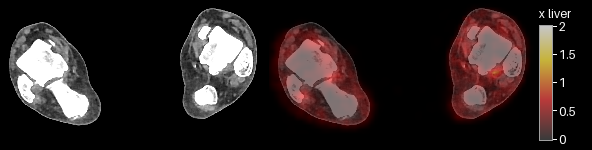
FDG PET/CT, transverse slice; CT on the left, PET fused with CT on the right.
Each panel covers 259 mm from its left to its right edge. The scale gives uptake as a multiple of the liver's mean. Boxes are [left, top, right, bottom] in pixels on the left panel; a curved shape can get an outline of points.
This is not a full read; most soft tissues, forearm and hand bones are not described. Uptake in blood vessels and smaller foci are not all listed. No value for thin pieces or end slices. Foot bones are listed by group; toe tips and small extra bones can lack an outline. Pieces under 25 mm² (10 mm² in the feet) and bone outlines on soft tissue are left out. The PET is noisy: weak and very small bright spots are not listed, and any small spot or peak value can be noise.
The slice passes through the ankles or feet.
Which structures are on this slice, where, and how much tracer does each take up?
| Structure | Location | Uptake |
|---|---|---|
| left fibula | [234, 47, 253, 75] | mean uptake 0.2 times the liver's |
| right fibula | [17, 73, 36, 101] | mean uptake 0.2 times the liver's |
| left tibia | [198, 24, 211, 41] | - |
| right tibia | [48, 39, 56, 46] | - |
| left tarsal bones | [200, 25, 243, 74] and [194, 84, 216, 107] | mean uptake 0.1 times the liver's |
| right tarsal bones | [17, 39, 88, 117] | mean uptake 0.2 times the liver's |